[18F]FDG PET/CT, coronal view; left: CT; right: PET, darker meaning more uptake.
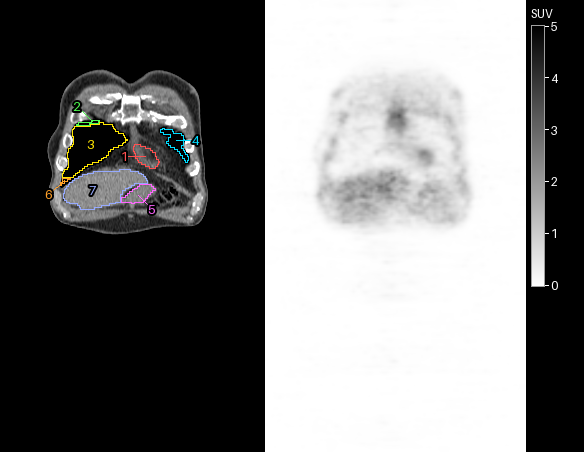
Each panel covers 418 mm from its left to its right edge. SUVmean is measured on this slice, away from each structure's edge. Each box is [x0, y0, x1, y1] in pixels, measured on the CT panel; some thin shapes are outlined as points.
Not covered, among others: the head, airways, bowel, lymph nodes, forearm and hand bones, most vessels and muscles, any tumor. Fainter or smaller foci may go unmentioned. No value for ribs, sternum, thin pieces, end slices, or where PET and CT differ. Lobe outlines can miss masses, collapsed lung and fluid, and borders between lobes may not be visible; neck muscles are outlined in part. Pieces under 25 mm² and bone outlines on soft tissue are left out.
The plane lies in the front part of the trunk.
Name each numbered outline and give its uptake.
1: right ventricle
2: right upper lobe
3: right middle lobe, SUVmean 0.3, well below the liver
4: left upper lobe
5: stomach, SUVmean 1.2, below the liver
6: right lower lobe
7: liver, SUVmean 1.7
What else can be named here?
Sternum: [119, 94, 143, 123]
Right ribs: [70, 109, 84, 123] and [63, 135, 71, 145] and [56, 158, 61, 164]
Left ribs: [177, 116, 186, 128] and [185, 141, 193, 151] and [195, 163, 198, 172]